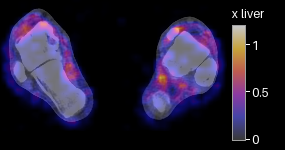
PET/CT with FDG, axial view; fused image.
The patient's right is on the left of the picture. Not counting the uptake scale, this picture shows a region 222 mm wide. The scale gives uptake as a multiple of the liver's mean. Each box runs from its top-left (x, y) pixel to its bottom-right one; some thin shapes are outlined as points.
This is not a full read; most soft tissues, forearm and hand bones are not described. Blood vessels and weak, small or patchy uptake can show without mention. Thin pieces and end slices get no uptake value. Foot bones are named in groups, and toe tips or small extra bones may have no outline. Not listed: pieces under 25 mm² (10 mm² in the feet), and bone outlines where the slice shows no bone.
The slice passes through the ankles or feet.
Left fibula (193, 58) to (216, 86): mean uptake 0.1 times the liver's. The right fibula is at (14, 60) to (26, 81). Left tibia at (166, 28) to (179, 42). Left tarsal bones (163, 31) to (209, 78) and (151, 95) to (168, 112): mean uptake 0.1 times the liver's. Right tarsal bones, (17, 22) to (85, 117), mean uptake 0.1 times the liver's.